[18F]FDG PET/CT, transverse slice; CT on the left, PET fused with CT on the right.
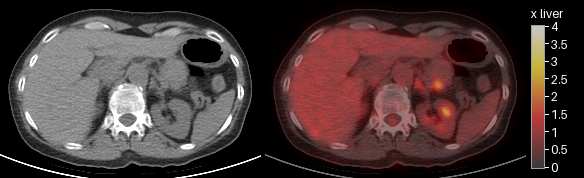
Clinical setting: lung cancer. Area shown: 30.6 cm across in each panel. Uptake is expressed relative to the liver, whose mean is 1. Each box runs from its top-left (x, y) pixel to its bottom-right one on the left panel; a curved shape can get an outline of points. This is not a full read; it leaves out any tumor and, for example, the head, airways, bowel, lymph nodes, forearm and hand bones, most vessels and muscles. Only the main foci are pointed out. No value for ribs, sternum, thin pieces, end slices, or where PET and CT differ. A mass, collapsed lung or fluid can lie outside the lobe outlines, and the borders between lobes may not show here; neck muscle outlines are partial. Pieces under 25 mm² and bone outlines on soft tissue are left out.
The slice passes through the abdomen.
| Structure | Location | Uptake |
|---|---|---|
| left adrenal gland | (150, 83) to (159, 91) | - |
| right adrenal gland | (99, 82) to (110, 90) | - |
| left kidney | (151, 99) to (191, 136) | mean uptake 1.4 times the liver's |
| liver | (24, 30) to (185, 140) | mean uptake on this slice 1.0 times the whole liver's mean |
| pancreas | (161, 69) to (176, 86) | - |
| spleen | (191, 90) to (233, 141) | mean uptake 0.7 times the liver's |
| stomach | (182, 37) to (224, 67) and (166, 67) to (176, 82) | mean uptake 0.3 times the liver's; in or next to it: peak uptake 2.3 times the liver's mean |
| aorta | (128, 64) to (148, 85) | mean uptake 0.8 times the liver's |
| inferior vena cava | (101, 68) to (123, 81) | - |
| left deep back muscles | (132, 134) to (177, 156) | mean uptake 0.3 times the liver's |
| right deep back muscles | (82, 135) to (124, 157) | mean uptake 0.4 times the liver's |
| vertebra | (109, 88) to (144, 137) | mean uptake 0.6 times the liver's |
| right ribs | (44, 32) to (53, 41) and (30, 55) to (36, 65) and (18, 77) to (23, 90) and (25, 112) to (36, 128) and (103, 116) to (111, 127) and (66, 143) to (80, 148) | - |
| left ribs | (230, 55) to (238, 65) and (238, 85) to (243, 98) and (219, 115) to (231, 132) and (145, 115) to (151, 125) and (181, 144) to (194, 148) | - |
Increased uptake in or close to the left kidney lies at (178, 108) to (184, 115); peak uptake 2.5 times the liver's mean.
There is a focus of increased uptake over the pancreas (peak uptake 2.3 times the liver's mean), at (171, 82) to (175, 87).